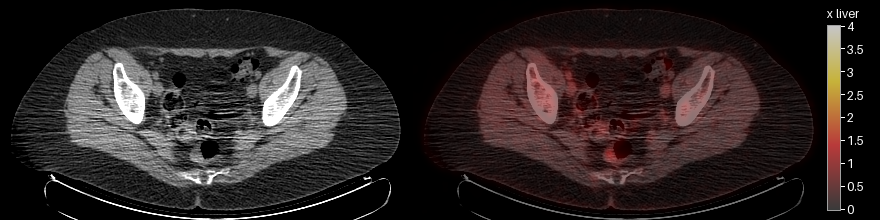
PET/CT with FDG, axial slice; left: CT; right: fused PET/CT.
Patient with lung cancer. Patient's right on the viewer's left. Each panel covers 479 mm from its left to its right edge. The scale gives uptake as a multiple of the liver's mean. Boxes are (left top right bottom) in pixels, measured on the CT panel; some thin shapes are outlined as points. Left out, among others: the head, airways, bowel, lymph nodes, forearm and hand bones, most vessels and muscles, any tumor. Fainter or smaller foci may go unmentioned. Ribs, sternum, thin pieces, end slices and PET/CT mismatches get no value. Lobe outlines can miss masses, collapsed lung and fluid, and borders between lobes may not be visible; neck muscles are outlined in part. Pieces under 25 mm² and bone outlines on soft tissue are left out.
Pelvis.
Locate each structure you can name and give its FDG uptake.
Left external iliac artery: (255 72 260 78). The right external iliac artery is at (152 72 158 79). Left external iliac vein: (247 84 256 97). Right external iliac vein: (153 82 162 95). Left gluteus maximus outline 323,121 329,122 331,127 330,136 322,145 275,161 248,177 240,179 233,175 232,171 239,162 276,136: mean uptake 0.3 times the liver's. Right gluteus maximus outline 71,110 93,122 137,139 155,152 178,180 173,183 162,180 120,157 78,142 71,136 67,125 67,115: mean uptake 0.3 times the liver's. The left gluteus medius is at (285 67 343 127), mean uptake 0.3 times the liver's. Right gluteus medius (68 63 106 119): mean uptake 0.5 times the liver's. Left gluteus minimus outline 309,67 317,68 312,89 296,109 289,112 302,87 303,75: mean uptake 0.3 times the liver's. Right gluteus minimus (98 61 121 114): mean uptake 0.4 times the liver's. Left iliopsoas (258 54 300 97): mean uptake 0.3 times the liver's. The right iliopsoas is at (114 52 151 93), mean uptake 0.5 times the liver's. Left ilium (263 66 301 125): mean uptake 0.5 times the liver's. Right ilium, (113 63 144 123), mean uptake 0.7 times the liver's. Coccyx or lowest sacrum, (178 170 226 183), mean uptake 0.3 times the liver's.